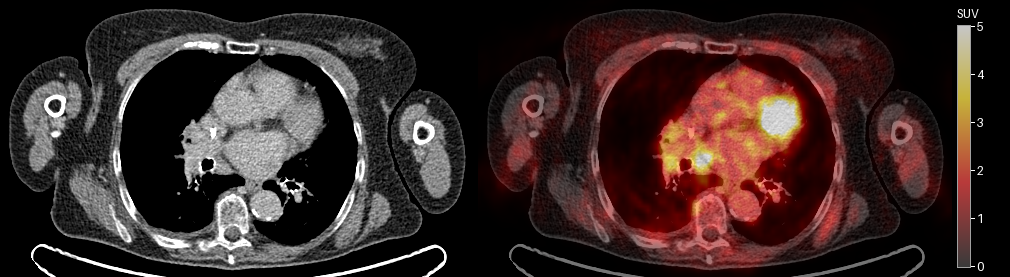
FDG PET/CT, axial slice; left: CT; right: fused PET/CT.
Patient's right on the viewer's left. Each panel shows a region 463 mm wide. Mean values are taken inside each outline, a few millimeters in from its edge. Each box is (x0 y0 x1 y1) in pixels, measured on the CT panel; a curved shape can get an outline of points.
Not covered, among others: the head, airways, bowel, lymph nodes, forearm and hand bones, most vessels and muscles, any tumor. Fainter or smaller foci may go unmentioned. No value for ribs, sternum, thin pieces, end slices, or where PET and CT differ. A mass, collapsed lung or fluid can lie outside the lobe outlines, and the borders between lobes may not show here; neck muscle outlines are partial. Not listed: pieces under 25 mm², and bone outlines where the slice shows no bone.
The slice passes through the chest.
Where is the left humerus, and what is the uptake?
At (413 121 434 144); mean SUV 0.7.
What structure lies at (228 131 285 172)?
Left atrium, mean SUV 2.2.
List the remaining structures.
Lower lobe of the left lung: (254 171 353 244); mean SUV 0.7
Right humerus: (44 94 65 117); mean SUV 0.7
Sternum: (226 41 257 53)
Pulmonary artery: (197 148 207 158)
Right ribs: (119 82 136 121) and (114 151 121 175) and (120 188 136 220) and (157 236 188 247)
Right ventricle: (254 71 299 112); mean SUV 1.9
Left ribs: (322 68 345 98) and (354 124 361 143) and (356 160 362 181) and (333 193 353 230)
Aorta: (214 88 258 124) and (249 190 282 221); mean SUV 1.8
Vertebrae (parts of two levels): (200 194 250 250) and (228 254 233 263); mean SUV 1.6
Upper lobe of the left lung: outline 263,56 301,57 329,77 341,94 352,122 356,140 353,173 336,172 320,178 291,175 280,170 285,162 310,148 323,132 326,110 313,84 269,66; mean SUV 0.6
Right paraspinal muscles: (194 247 225 260)
Right scapula: (115 218 129 240)
Lower lobe of the right lung: (120 136 244 235); mean SUV 0.8
Heart muscle: (280 97 325 146); above the display maximum of SUV 5
Middle lobe of the right lung: (129 90 208 155); mean SUV 0.3
Left paraspinal muscles: (236 248 270 260); mean SUV 1.2
Upper lobe of the right lung: outline 180,51 241,54 256,58 223,81 212,97 186,96 162,89 139,93 128,111 131,124 139,135 122,143 123,117 137,85 152,68; mean SUV 0.4
A focus of increased uptake lies in the chest, near the midline, at (215 157 223 169); peak above the display maximum of SUV 5. Focal uptake in the chest, right of the midline, at (190 156 197 167): SUV up to 3.9 here.